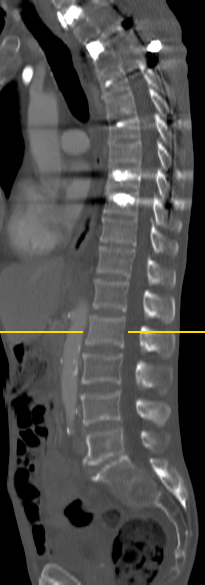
Sagittal CT along the spine; the yellow line, broken over the vertebra, marks the level of the next picture.
Level: L2.
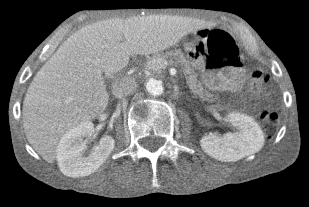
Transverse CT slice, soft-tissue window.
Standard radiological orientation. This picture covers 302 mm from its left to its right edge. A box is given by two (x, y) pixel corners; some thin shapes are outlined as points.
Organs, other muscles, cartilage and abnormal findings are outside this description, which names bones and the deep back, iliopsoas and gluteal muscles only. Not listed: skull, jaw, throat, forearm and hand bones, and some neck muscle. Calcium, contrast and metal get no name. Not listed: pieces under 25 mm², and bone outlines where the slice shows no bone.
| Structure | Location |
|---|---|
| L2 vertebra | outline (144, 100) (160, 101) (171, 109) (172, 139) (194, 151) (178, 151) (175, 163) (166, 153) (159, 153) (154, 171) (149, 157) (141, 156) (137, 160) (129, 154) (113, 157) (132, 142) (129, 110) (133, 104) |
| left deep back muscles | (161, 156)-(226, 192) |
| right deep back muscles | (98, 162)-(149, 193) |
| left psoas | (178, 110)-(189, 140) |
| right psoas | (116, 123)-(125, 145) |
| right ribs | (39, 46)-(46, 57) and (19, 67)-(31, 82) and (13, 103)-(18, 119) and (27, 146)-(38, 159) |
| left ribs | (272, 61)-(282, 76) and (284, 92)-(291, 106) and (275, 127)-(285, 142) |